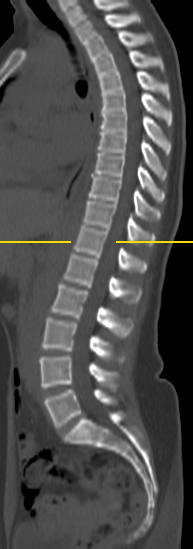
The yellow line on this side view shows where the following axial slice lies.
The line runs through the body of T12.
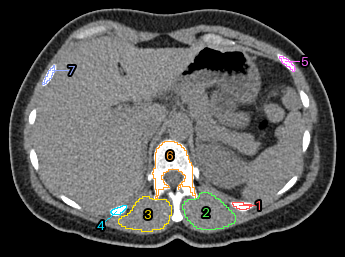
Axial CT, soft-tissue window.
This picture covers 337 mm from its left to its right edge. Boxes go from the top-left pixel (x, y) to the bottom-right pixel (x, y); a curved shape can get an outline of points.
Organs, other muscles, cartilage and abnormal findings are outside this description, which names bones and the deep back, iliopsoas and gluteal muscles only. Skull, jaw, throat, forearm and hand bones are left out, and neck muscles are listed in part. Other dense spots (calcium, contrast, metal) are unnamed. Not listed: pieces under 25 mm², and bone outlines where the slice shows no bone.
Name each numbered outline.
1: left 11th rib
2: left deep back muscles
3: right deep back muscles
4: right 11th rib
5: left 7th rib
6: T12 vertebra
7: right 7th rib
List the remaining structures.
Part of T11: (169, 187) to (189, 220)
Left 8th rib: (301, 92) to (308, 106)
Left 9th rib: (302, 132) to (308, 151)
Left 10th rib: (278, 178) to (295, 194)
Left 12th rib: (194, 169) to (198, 177)
Right 8th rib: (30, 110) to (35, 123)
Right 9th rib: (32, 152) to (37, 169)
Right 10th rib: (62, 196) to (80, 208)